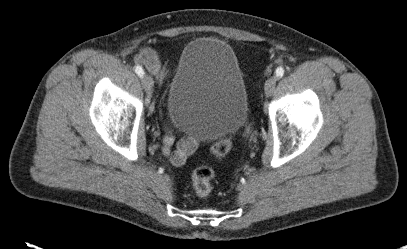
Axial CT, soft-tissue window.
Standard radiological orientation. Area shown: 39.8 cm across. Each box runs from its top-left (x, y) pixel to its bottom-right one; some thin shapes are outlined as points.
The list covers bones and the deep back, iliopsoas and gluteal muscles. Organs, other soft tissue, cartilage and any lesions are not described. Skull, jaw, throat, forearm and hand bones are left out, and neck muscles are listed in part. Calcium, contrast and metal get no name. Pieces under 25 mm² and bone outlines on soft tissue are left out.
Pelvis.
[{"structure": "left ilium and acetabulum", "location": "(269, 90) to (322, 166)"}, {"structure": "right ilium and acetabulum", "location": "(89, 78) to (142, 160)"}, {"structure": "sacrum", "location": "(167, 205) to (242, 224)"}, {"structure": "left gluteus maximus", "location": "(246, 159) to (373, 221)"}, {"structure": "right gluteus maximus", "location": "outline (41, 142) (67, 161) (120, 173) (145, 185) (159, 199) (165, 217) (152, 217) (142, 209) (97, 192) (41, 181) (35, 174)"}, {"structure": "left gluteus medius", "location": "(303, 98) to (371, 172)"}, {"structure": "right gluteus medius", "location": "(40, 87) to (80, 158)"}, {"structure": "left gluteus minimus", "location": "outline (341, 93) (348, 96) (348, 101) (336, 135) (316, 155) (303, 160) (304, 153) (320, 134) (327, 113)"}, {"structure": "right gluteus minimus", "location": "(69, 87) to (105, 146)"}, {"structure": "left iliopsoas", "location": "(278, 62) to (331, 92)"}, {"structure": "right iliopsoas", "location": "(86, 53) to (139, 94)"}]